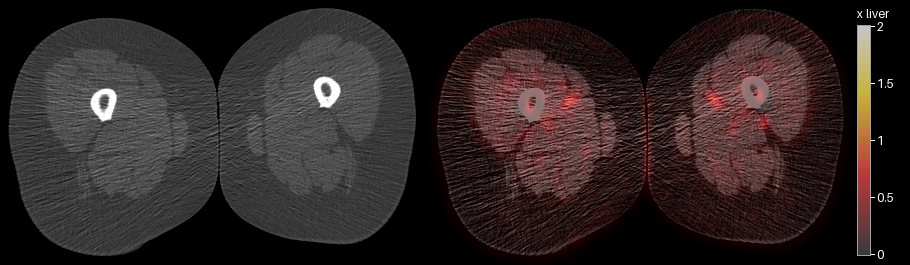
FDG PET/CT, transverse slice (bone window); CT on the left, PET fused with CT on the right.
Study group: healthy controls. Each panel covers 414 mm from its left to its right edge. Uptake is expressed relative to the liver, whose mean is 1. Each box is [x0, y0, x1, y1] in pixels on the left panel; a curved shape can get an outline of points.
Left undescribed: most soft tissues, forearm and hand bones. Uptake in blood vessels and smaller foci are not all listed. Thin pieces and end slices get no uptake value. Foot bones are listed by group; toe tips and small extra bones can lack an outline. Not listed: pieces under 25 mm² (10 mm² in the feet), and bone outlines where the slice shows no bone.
The slice passes through the thighs.
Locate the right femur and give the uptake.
At [89, 87, 117, 121]; mean uptake 0.2 times the liver's.
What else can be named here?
Left femur: [312, 75, 341, 108]; mean uptake 0.2 times the liver's